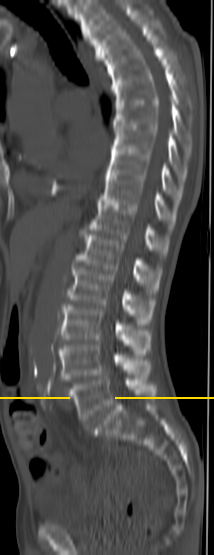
Sagittal CT along the spine; the yellow line, broken over the vertebra, marks the level of the next picture.
The line runs through the body of L5.
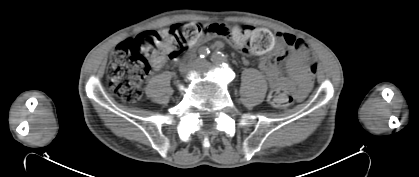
Transverse CT slice, soft-tissue window.
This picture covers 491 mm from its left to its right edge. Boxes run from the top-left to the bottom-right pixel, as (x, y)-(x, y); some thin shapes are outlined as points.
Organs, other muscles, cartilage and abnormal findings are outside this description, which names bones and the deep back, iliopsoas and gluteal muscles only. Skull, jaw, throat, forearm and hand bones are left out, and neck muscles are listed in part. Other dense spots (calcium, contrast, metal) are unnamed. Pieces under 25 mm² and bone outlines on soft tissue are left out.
On this slice:
L5: (169, 80)-(232, 114) and (185, 120)-(196, 137) and (218, 121)-(229, 132)
Left iliac bone: outline (325, 81) (331, 84) (332, 95) (324, 104) (271, 132) (250, 158) (245, 157) (244, 141) (255, 129) (260, 117) (280, 119) (295, 114) (313, 99)
Right iliac bone: outline (93, 76) (97, 78) (106, 96) (121, 110) (138, 117) (157, 118) (160, 131) (168, 142) (164, 156) (152, 146) (148, 137) (137, 126) (88, 96) (86, 85)
Sacrum: (179, 116)-(194, 137) and (158, 116)-(172, 123) and (221, 117)-(234, 131) and (241, 115)-(255, 124)
Left paraspinal muscles: (212, 138)-(240, 162)
Right paraspinal muscles: (171, 137)-(202, 164)
Left gluteus medius: (265, 108)-(324, 148)
Right gluteus medius: outline (97, 105) (137, 128) (144, 135) (146, 143) (139, 143) (112, 130) (96, 112)
Left psoas muscle: (239, 69)-(265, 105)
Left iliacus muscle: outline (302, 103) (305, 104) (299, 110) (287, 116) (275, 118) (268, 115) (270, 112) (282, 112)
Right psoas muscle: (145, 73)-(171, 102)
Right iliacus muscle: (123, 107)-(144, 113)